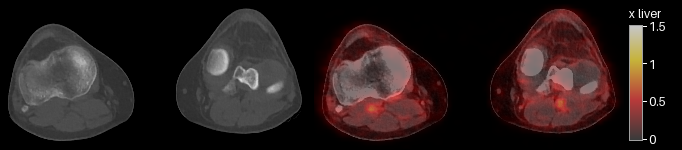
[18F]FDG PET/CT, axial view (bone window); CT on the left, PET fused with CT on the right.
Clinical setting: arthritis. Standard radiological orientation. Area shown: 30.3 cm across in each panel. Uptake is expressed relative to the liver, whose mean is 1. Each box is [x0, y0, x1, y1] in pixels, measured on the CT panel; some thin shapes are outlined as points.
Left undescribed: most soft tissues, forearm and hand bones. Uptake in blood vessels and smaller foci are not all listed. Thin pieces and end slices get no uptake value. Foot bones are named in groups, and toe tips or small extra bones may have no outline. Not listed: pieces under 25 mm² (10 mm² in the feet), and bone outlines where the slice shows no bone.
Knee region.
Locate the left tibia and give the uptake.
At [218, 62, 285, 95]; mean uptake 0.1 times the liver's.
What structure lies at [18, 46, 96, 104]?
Right tibia, mean uptake 0.1 times the liver's.
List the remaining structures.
Right fibula: [21, 104, 28, 111]
Left femur: [207, 47, 231, 77]